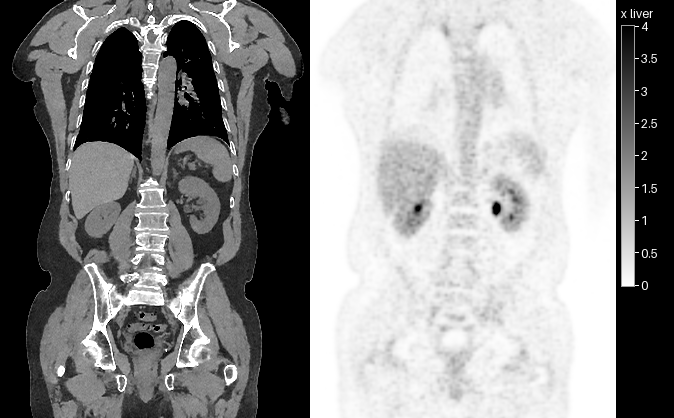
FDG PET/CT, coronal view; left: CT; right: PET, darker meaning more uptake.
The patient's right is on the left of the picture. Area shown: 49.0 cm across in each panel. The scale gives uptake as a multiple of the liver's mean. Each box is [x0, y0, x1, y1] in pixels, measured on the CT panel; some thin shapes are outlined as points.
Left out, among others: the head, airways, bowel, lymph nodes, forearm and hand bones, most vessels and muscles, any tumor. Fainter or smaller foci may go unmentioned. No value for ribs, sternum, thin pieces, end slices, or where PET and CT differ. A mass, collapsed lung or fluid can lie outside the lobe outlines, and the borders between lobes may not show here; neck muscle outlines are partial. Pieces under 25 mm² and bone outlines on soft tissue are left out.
The plane lies in the back part of the trunk.
Left adrenal gland: [172, 168, 177, 177]. Right adrenal gland at [129, 164, 135, 182]. The left kidney is at [178, 175, 219, 233], mean uptake 1.4 times the liver's. Right kidney, [84, 201, 120, 236], mean uptake 1.6 times the liver's. The liver is at [68, 141, 133, 218], here 1.1 times the whole liver's mean. Left lower lobe, [167, 68, 227, 147] and [175, 80, 180, 92], mean uptake 0.2 times the liver's. Right lower lobe [74, 56, 145, 158]: mean uptake 0.2 times the liver's. Left upper lobe, [164, 20, 216, 84], mean uptake 0.2 times the liver's. Right upper lobe [93, 28, 139, 68]: mean uptake 0.2 times the liver's. Pancreas: [189, 163, 195, 168]. Spleen [175, 135, 231, 180]: mean uptake 0.7 times the liver's. Aorta [151, 55, 175, 173]: mean uptake 0.9 times the liver's. Left deep back muscles [154, 0, 170, 19]: mean uptake 0.3 times the liver's. The right deep back muscles are at [129, 0, 146, 22], mean uptake 0.4 times the liver's. The left gluteus maximus is at [216, 390, 238, 417] and [235, 324, 247, 366], mean uptake 0.2 times the liver's. Right gluteus maximus, [43, 309, 60, 369] and [48, 374, 75, 417], mean uptake 0.2 times the liver's. The left gluteus medius is at [203, 274, 237, 361], mean uptake 0.2 times the liver's. Right gluteus medius [55, 270, 89, 353]: mean uptake 0.3 times the liver's. Left gluteus minimus, outline 200,307 203,309 209,326 217,339 219,352 214,349 210,340 206,337 199,322, mean uptake 0.3 times the liver's. Right gluteus minimus: outline 90,312 92,314 92,322 89,331 78,343 78,348 73,351 76,339 86,328 86,317. Left psoas, [169, 203, 190, 269], mean uptake 0.3 times the liver's. Left iliacus: [185, 275, 193, 286]. Right psoas [110, 204, 132, 261]: mean uptake 0.2 times the liver's. Left ilium and acetabulum [176, 262, 215, 367]: mean uptake 0.3 times the liver's. Left inferior pubic (ischiopubic) ramus and ischium [164, 374, 173, 389]: mean uptake 0.2 times the liver's. Right ilium and acetabulum [81, 262, 114, 369]: mean uptake 0.3 times the liver's. Right inferior pubic (ischiopubic) ramus and ischium [115, 374, 125, 389]: mean uptake 0.3 times the liver's. Sacrum [109, 285, 164, 314] and [169, 295, 180, 313]: mean uptake 0.5 times the liver's. Left femur [225, 364, 236, 383] and [194, 345, 209, 359]: mean uptake 0.2 times the liver's. The right femur is at [82, 348, 96, 359] and [58, 365, 63, 374]. Left scapula: outline 226,0 235,0 235,2 232,6 232,7 230,9 228,9 227,10 227,12 224,15 224,19 226,21 227,21 227,24 229,25 229,32 230,33 230,38 232,40 234,40 235,42 238,44 238,47 235,47 231,50 230,50 230,33 228,32 228,28 227,27 227,25 225,24 222,20 220,20 218,17 216,17 216,15 215,14 213,13 210,13 209,12 202,12 202,11 200,10 208,10 209,11 212,11 213,13 219,13 223,8 223,3 224,1 and [192, 6, 198, 9]. The right scapula is at outline 75,4 76,5 81,6 83,10 83,12 88,16 96,16 99,14 101,14 102,15 106,13 107,11 109,10 110,10 110,12 106,14 101,15 100,17 93,17 91,19 90,19 88,21 87,24 86,24 84,26 84,27 80,30 80,32 79,32 78,34 75,36 75,58 72,58 71,56 67,53 67,51 69,48 72,48 75,44 75,36 76,35 76,31 77,31 78,29 81,27 81,25 82,25 84,23 84,19 82,17 81,17 81,16 79,15 78,13 76,13 76,11 73,8 73,6, mean uptake 0.5 times the liver's. Vertebrae (parts of 13 levels) [148, 3, 152, 9] and outline 167,14 171,14 168,24 159,30 148,28 144,32 140,32 139,26 132,24 130,20 133,16 142,26 157,25 and [147, 15, 154, 23] and [141, 31, 162, 50] and [142, 51, 159, 65] and [142, 65, 157, 79] and [144, 81, 154, 85] and [141, 178, 157, 184] and [137, 188, 165, 205] and [135, 213, 168, 229] and [136, 233, 166, 249] and [131, 254, 140, 262] and [151, 254, 163, 263] and [151, 267, 158, 268] and [121, 272, 166, 287]: mean uptake 0.7 times the liver's. The right ribs are at [105, 19, 127, 32] and [134, 33, 141, 40] and [92, 43, 100, 55] and [86, 61, 92, 73] and [81, 80, 87, 90] and [79, 95, 85, 107] and [76, 115, 80, 127] and [70, 136, 75, 149] and [65, 159, 69, 169] and [65, 191, 68, 200]. Left ribs at outline 173,15 187,15 198,20 204,26 205,32 199,25 188,19 179,19 171,24 and [162, 34, 166, 43] and [208, 41, 215, 54] and [213, 61, 219, 73] and [218, 80, 223, 90] and [220, 98, 225, 109] and [222, 118, 229, 132] and [229, 141, 235, 154] and [233, 165, 237, 175] and [230, 198, 233, 207].
On PET there is increased uptake at [181, 201, 190, 214], [199, 189, 209, 203] and [199, 214, 204, 221], in or next to the left kidney (highest among them: peak over 4 x liver, where the scale ends). On PET there is increased uptake at [98, 219, 103, 226] and [102, 201, 113, 216], in or next to the right kidney (brightest of these: peak over 4 x liver, where the scale ends).